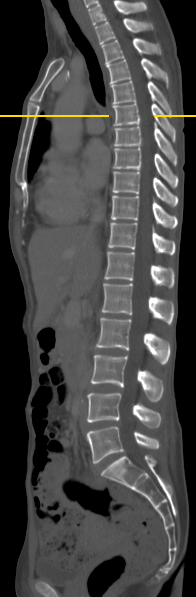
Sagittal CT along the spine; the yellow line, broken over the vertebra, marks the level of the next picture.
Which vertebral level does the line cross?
The line crosses the T6 vertebral body.
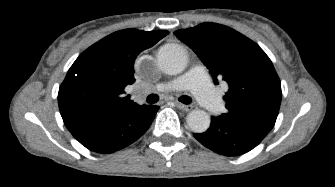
Axial CT, soft-tissue window.
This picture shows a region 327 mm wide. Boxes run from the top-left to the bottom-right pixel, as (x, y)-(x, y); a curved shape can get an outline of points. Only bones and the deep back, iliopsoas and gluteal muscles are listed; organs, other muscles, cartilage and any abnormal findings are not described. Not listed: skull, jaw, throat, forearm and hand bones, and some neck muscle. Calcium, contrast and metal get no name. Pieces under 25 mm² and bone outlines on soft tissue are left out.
T6 vertebra: (153, 108)-(180, 136) and (150, 144)-(184, 160). Left 3rd rib at (260, 43)-(274, 61). The left 4th rib is at (281, 81)-(286, 95). The left 5th rib is at (275, 114)-(281, 129). The left 6th rib is at (231, 146)-(261, 163). Right 3rd rib: (64, 54)-(77, 70). The right 4th rib is at (53, 84)-(58, 96). Right 5th rib at (56, 113)-(62, 127). Right 6th rib at (72, 140)-(91, 157). Sternum at (156, 18)-(178, 28). The left scapula is at (267, 103)-(309, 149). Right scapula at (25, 112)-(79, 157). Left deep back muscles: (173, 151)-(207, 169). Right deep back muscles at (128, 150)-(163, 169).